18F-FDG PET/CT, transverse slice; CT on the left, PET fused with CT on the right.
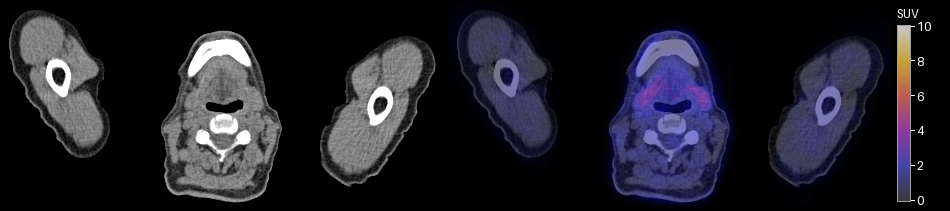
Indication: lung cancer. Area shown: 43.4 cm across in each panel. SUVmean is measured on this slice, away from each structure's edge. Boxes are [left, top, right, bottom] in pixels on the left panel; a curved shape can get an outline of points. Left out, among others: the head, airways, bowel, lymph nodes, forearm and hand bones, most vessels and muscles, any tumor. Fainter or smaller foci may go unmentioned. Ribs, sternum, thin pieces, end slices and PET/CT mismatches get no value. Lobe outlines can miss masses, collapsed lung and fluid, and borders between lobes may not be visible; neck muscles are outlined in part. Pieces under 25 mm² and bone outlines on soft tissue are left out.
Level of the middle cervical spine.
[{"structure": "left humerus", "location": "[367, 86, 392, 125]", "uptake": "SUVmean 1.1"}, {"structure": "right humerus", "location": "[46, 59, 70, 96]", "uptake": "SUVmean 0.8"}, {"structure": "cervical vertebrae (parts of two levels)", "location": "[216, 115, 230, 120] and [210, 120, 218, 132] and [230, 120, 236, 132] and [219, 127, 229, 131] and [197, 130, 207, 136] and [237, 130, 249, 139] and [196, 137, 249, 160]"}]
A focus of increased uptake lies at the level of the middle of the neck, left of the midline, in front of the spine, at [240, 86, 260, 105]; peak SUV 3.5 in this picture. There is a focus of increased uptake at the level of the middle of the neck, right of the midline, in front of the spine (peak SUV 3.4 in this picture), at [190, 81, 215, 105].